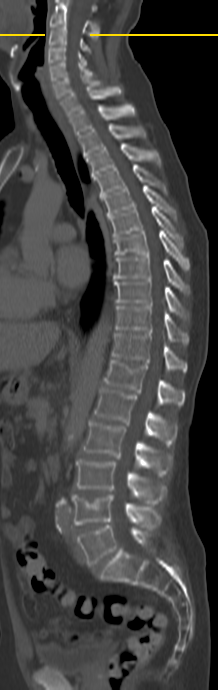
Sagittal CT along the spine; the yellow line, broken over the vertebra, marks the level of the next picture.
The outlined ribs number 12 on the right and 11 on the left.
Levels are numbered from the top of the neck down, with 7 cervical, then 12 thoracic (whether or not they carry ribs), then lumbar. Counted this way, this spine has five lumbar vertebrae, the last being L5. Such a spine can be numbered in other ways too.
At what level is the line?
The line runs through the body of C3.
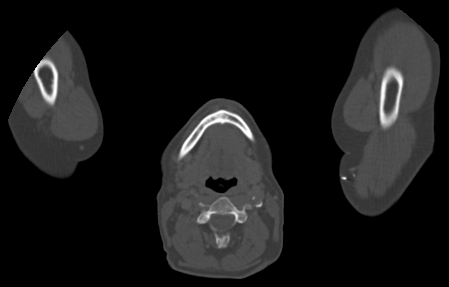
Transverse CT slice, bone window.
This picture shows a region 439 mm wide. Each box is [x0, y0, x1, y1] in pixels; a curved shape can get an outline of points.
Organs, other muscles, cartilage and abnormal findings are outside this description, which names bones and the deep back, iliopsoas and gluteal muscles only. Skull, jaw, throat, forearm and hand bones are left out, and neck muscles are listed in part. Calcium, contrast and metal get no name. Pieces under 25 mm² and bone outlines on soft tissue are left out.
Labeled structures:
- Part of C2: [211, 226, 229, 247]
- C3 vertebra: [198, 197, 250, 224]
- Left humerus: [379, 66, 402, 131]
- Right humerus: [34, 58, 58, 107]